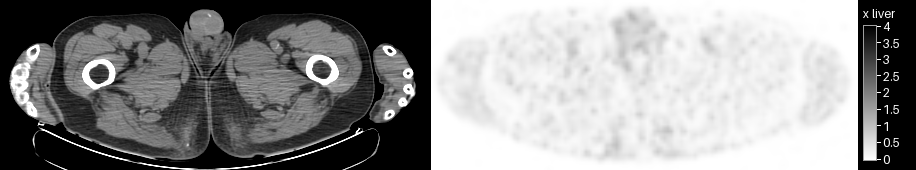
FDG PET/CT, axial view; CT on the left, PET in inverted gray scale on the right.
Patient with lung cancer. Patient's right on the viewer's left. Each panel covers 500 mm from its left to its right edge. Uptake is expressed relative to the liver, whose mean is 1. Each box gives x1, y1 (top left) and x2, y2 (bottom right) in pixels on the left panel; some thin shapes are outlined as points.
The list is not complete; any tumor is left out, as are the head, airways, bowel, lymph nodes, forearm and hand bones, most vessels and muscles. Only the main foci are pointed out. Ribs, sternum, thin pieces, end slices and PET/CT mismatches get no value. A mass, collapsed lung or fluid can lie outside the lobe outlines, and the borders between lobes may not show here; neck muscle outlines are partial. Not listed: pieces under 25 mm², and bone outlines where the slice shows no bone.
Upper thighs.
Structures:
Left gluteus maximus: x1=253 y1=92 x2=326 y2=140; mean uptake 0.2 times the liver's
Right gluteus maximus: x1=96 y1=97 x2=171 y2=145; mean uptake 0.3 times the liver's
Left femur: x1=306 y1=55 x2=338 y2=85; mean uptake 0.2 times the liver's
Right femur: x1=82 y1=58 x2=115 y2=89; mean uptake 0.2 times the liver's